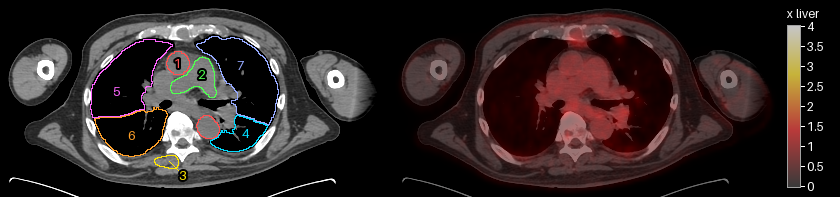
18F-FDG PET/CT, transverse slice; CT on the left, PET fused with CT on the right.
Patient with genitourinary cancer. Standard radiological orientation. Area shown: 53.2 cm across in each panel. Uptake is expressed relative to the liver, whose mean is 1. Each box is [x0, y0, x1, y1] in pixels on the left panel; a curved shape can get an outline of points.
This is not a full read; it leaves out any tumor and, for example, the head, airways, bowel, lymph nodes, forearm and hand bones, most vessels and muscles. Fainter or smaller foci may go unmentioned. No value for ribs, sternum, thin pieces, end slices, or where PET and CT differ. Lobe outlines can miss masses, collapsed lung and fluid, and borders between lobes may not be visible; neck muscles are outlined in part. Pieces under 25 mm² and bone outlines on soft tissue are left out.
The slice passes through the chest.
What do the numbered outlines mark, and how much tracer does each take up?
1: aorta, about 0.9 x liver
2: pulmonary artery, about 0.9 x liver
3: right paraspinal muscles, about 0.4 x liver
4: lower lobe of the left lung, about 0.4 x liver
5: upper lobe of the right lung, about 0.3 x liver
6: lower lobe of the right lung, about 0.4 x liver
7: upper lobe of the left lung, about 0.3 x liver
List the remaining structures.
Left paraspinal muscles: [186, 154, 212, 167]; about 0.4 x liver
Left humerus: [327, 70, 344, 88]; about 0.2 x liver
Right humerus: [37, 60, 54, 79]; about 0.2 x liver
Sternum: [168, 25, 190, 39]
Vertebra: [167, 116, 198, 160]; about 0.7 x liver
Right ribs: [136, 32, 142, 37] and [101, 55, 112, 68] and [85, 89, 90, 104] and [86, 119, 95, 135] and [163, 133, 168, 141] and outline 99,144 109,148 123,161 128,162 126,164 122,164 121,162 111,159 102,152
Left ribs: [245, 36, 259, 47] and [270, 59, 278, 74] and [278, 94, 283, 109] and outline 272,127 273,131 265,145 255,154 249,156 256,149 256,144 261,137 and [196, 134, 200, 138]
A focus of increased uptake lies in the chest, left of the midline, next to the upper lobe of the left lung, at [229, 111, 233, 114]; up to 1.5 x liver.